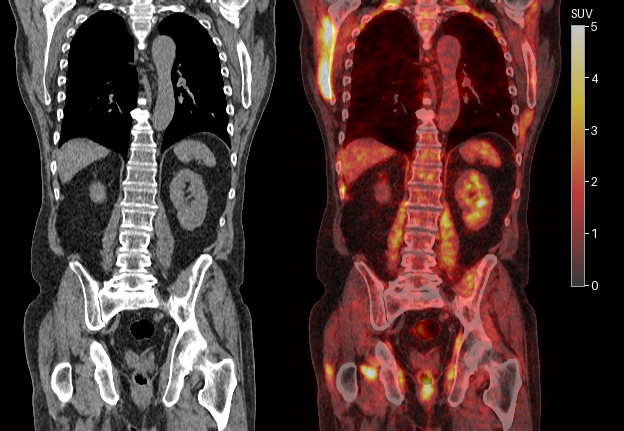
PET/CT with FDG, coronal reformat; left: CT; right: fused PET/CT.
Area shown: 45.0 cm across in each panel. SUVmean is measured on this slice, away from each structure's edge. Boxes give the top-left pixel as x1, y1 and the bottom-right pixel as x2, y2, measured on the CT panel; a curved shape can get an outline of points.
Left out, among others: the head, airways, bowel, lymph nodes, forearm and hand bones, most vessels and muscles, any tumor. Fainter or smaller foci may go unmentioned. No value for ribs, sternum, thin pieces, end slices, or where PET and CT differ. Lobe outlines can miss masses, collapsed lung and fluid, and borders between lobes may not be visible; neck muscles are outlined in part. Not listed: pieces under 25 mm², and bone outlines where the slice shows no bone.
The plane lies in the back part of the trunk.
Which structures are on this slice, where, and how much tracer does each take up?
On this slice:
Left kidney: x1=169 y1=169 x2=207 y2=229; mean SUV 2.3, above the liver
Right kidney: x1=90 y1=182 x2=105 y2=201
Liver: x1=57 y1=139 x2=108 y2=183; mean SUV 1.9
Lower lobe of the left lung: x1=162 y1=52 x2=229 y2=149; mean SUV 0.5, well below the liver
Lower lobe of the right lung: x1=59 y1=60 x2=136 y2=156; mean SUV 0.6, well below the liver
Upper lobe of the left lung: x1=158 y1=13 x2=220 y2=76; mean SUV 0.5, well below the liver
Upper lobe of the right lung: x1=67 y1=11 x2=132 y2=74; mean SUV 0.6, well below the liver
Spleen: x1=173 y1=139 x2=215 y2=166; mean SUV 2.0, similar to the liver
Aorta: x1=151 y1=36 x2=175 y2=130; mean SUV 1.4, below the liver
Right gluteus maximus: x1=38 y1=315 x2=51 y2=366; mean SUV 1.1
Left gluteus medius: x1=204 y1=264 x2=235 y2=353; mean SUV 1.0
Right gluteus medius: x1=53 y1=268 x2=82 y2=344; mean SUV 1.0
Left gluteus minimus: outline 198,302 203,305 203,314 207,327 220,347 220,353 214,353 200,331 200,326 195,319 195,304; mean SUV 1.5
Left psoas muscle: x1=155 y1=206 x2=171 y2=265; mean SUV 2.8
Left iliopsoas muscle: x1=174 y1=274 x2=187 y2=293
Right psoas muscle: x1=102 y1=199 x2=119 y2=267; mean SUV 2.5
Left iliac bone, acetabulum and ischium: outline 203,253 209,255 210,263 205,270 195,296 193,318 197,331 205,341 205,348 193,354 191,370 183,377 183,385 176,402 173,402 171,406 166,406 162,397 169,379 173,345 180,333 180,326 173,319 173,298 175,296 181,298 185,295 189,286 192,266; mean SUV 1.1
Right iliac bone: outline 71,260 79,262 97,285 96,297 100,321 103,324 99,329 89,329 87,327 84,292 79,277 68,263; mean SUV 1.2
Right pelvic bone: x1=90 y1=343 x2=118 y2=404; mean SUV 1.0
Sacrum: x1=98 y1=285 x2=171 y2=323; mean SUV 1.1
Left femur: x1=188 y1=347 x2=235 y2=430; mean SUV 0.6
Right femur: x1=51 y1=362 x2=71 y2=404; mean SUV 0.4
Left humerus: x1=218 y1=0 x2=247 y2=10; mean SUV 0.5
Right humerus: x1=40 y1=0 x2=50 y2=5
Left scapula: x1=237 y1=41 x2=250 y2=108 and x1=219 y1=6 x2=238 y2=27 and x1=205 y1=0 x2=210 y2=1; mean SUV 1.3
Right scapula: outline 51,0 74,0 74,5 71,6 66,12 64,12 53,26 52,35 50,37 48,45 47,61 44,71 44,87 49,97 49,102 48,104 46,104 43,85 43,73 47,32 43,6 48,4; mean SUV 0.9
Vertebrae (parts of 15 levels): x1=131 y1=0 x2=151 y2=5 and x1=131 y1=4 x2=152 y2=18 and x1=131 y1=21 x2=149 y2=33 and x1=136 y1=34 x2=144 y2=46 and x1=138 y1=47 x2=143 y2=48 and x1=137 y1=99 x2=144 y2=104 and x1=133 y1=109 x2=147 y2=113 and x1=131 y1=114 x2=149 y2=128 and x1=131 y1=131 x2=155 y2=145 and x1=128 y1=148 x2=156 y2=164 and x1=122 y1=167 x2=156 y2=185 and x1=120 y1=187 x2=156 y2=207 and x1=121 y1=210 x2=153 y2=229 and x1=119 y1=230 x2=149 y2=252 and x1=115 y1=253 x2=149 y2=271 and x1=104 y1=274 x2=156 y2=289; mean SUV 1.7
Right ribs: x1=99 y1=4 x2=112 y2=8 and x1=75 y1=15 x2=86 y2=23 and x1=67 y1=30 x2=74 y2=36 and x1=62 y1=43 x2=69 y2=51 and x1=60 y1=60 x2=66 y2=68 and x1=57 y1=77 x2=64 y2=85 and x1=57 y1=92 x2=64 y2=100 and x1=57 y1=109 x2=62 y2=119 and x1=54 y1=131 x2=58 y2=143 and x1=51 y1=161 x2=55 y2=173 and x1=54 y1=187 x2=58 y2=198
Left ribs: x1=159 y1=6 x2=183 y2=10 and x1=200 y1=21 x2=209 y2=29 and x1=213 y1=37 x2=220 y2=44 and x1=219 y1=52 x2=225 y2=61 and x1=221 y1=67 x2=227 y2=76 and x1=223 y1=86 x2=231 y2=95 and x1=226 y1=105 x2=232 y2=115 and x1=227 y1=124 x2=232 y2=136 and x1=230 y1=154 x2=235 y2=164 and x1=228 y1=187 x2=234 y2=198 and x1=219 y1=217 x2=224 y2=224
Increased uptake in or close to the left kidney lies at x1=192 y1=201 x2=199 y2=205; peak above the display maximum of SUV 5.
Increased uptake at the level of the chest, 16 cm right of the midline, next to the right scapula covers x1=32 y1=15 x2=47 y2=98 (peak above the display maximum of SUV 5). There is a focus of increased uptake in the lower neck, right of the midline, next to a right rib (SUV up to 3.9 here), at x1=101 y1=0 x2=114 y2=5. A focus of increased uptake lies in the lower neck, left of the midline, next to a left rib, at x1=170 y1=0 x2=177 y2=3; SUV up to 3.3 here. There is a focus of increased uptake in the chest, left of the midline, next to the upper lobe of the left lung (SUV up to 3.0 here), at x1=188 y1=11 x2=198 y2=18. A focus of increased uptake lies in the lower neck, right of the midline, next to a right rib and the upper lobe of the right lung, at x1=97 y1=6 x2=99 y2=8; SUV up to 2.9 here. A focus of increased uptake lies in the lower neck or upper chest, right of the midline, next to the upper lobe of the right lung and a right rib, at x1=87 y1=13 x2=90 y2=14; SUV up to 2.8 here.
There is also increased uptake at x1=77 y1=367 x2=89 y2=378 and x1=139 y1=380 x2=146 y2=394 (brightest of these: peak above the display maximum of SUV 5), outside the named organs.